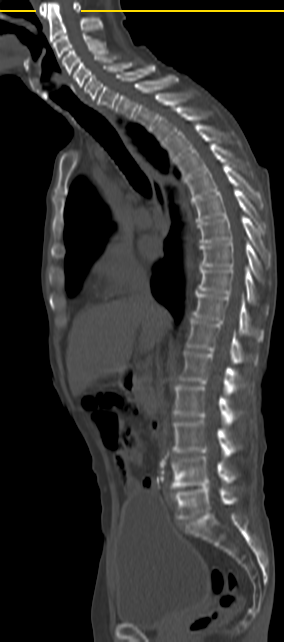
Sagittal CT along the spine; the yellow line, broken over the vertebra, marks the level of the next picture.
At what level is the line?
The line crosses the front arch of C1, the atlas.
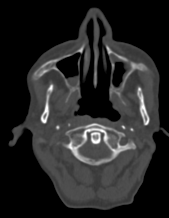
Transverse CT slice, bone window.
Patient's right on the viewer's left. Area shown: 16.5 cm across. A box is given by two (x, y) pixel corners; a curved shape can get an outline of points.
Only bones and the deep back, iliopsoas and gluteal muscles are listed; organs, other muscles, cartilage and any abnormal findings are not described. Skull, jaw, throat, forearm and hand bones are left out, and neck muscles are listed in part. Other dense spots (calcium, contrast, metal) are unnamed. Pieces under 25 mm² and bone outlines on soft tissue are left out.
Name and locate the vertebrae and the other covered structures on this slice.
Anatomy:
- C1: (63, 123)-(134, 165)
- Part of C2: (91, 132)-(99, 143)